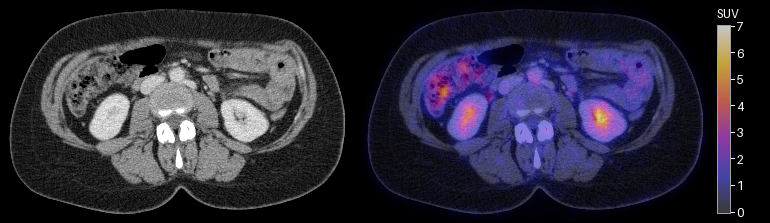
PET/CT with FDG, transverse slice; left: CT; right: fused PET/CT.
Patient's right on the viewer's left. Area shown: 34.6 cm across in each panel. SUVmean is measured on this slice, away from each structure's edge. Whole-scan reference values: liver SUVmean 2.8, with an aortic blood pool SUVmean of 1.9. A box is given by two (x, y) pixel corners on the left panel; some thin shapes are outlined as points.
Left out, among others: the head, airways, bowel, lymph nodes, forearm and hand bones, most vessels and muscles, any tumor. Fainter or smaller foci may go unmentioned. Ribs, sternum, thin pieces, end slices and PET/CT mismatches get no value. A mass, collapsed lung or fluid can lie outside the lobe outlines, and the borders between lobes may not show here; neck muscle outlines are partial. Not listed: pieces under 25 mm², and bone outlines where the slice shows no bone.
The slice passes through the abdomen.
Left kidney, (220, 99)-(269, 141), SUVmean 2.8, similar to the liver. Right kidney (89, 93)-(129, 139): SUVmean 2.8, similar to the liver. The aorta is at (170, 68)-(184, 81). The inferior vena cava is at (140, 76)-(162, 93). The left deep back muscles are at (185, 136)-(239, 178), SUVmean 0.8. Right deep back muscles (114, 142)-(173, 183): SUVmean 0.7. Left psoas, (196, 94)-(216, 126), SUVmean 0.8. Right psoas, (131, 99)-(149, 132), SUVmean 0.9. Vertebrae (parts of two levels): (182, 120)-(195, 138) and (157, 123)-(167, 141) and (180, 125)-(189, 139) and (162, 128)-(173, 141) and (176, 151)-(181, 167).
Increased uptake in or close to the left kidney lies at (237, 109)-(248, 126); peak SUV 6.6 in this picture. Increased uptake in or close to the right kidney lies at (109, 109)-(113, 115); peak SUV 4.8 in this picture.
There is also increased uptake at (82, 87)-(88, 95) (peak SUV 5.3 in this picture).